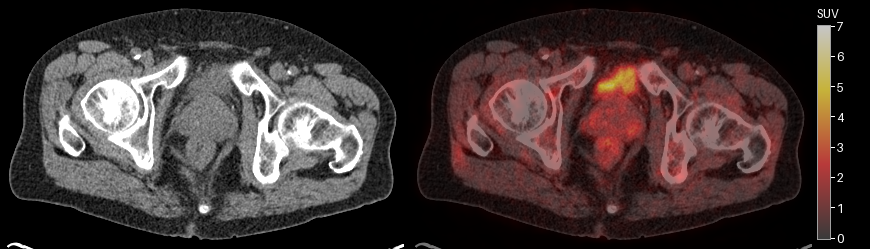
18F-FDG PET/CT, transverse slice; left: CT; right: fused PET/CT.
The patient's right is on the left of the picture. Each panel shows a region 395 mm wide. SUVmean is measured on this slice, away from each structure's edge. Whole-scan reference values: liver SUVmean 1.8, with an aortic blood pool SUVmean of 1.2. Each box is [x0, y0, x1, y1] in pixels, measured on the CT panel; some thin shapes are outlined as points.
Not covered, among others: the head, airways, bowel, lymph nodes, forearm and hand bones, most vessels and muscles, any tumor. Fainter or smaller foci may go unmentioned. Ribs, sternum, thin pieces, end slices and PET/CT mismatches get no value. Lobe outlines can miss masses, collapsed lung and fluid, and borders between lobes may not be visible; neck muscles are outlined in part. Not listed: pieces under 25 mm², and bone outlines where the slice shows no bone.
The slice passes through the pelvis.
[{"structure": "urinary bladder", "location": "[187, 64, 231, 98]", "uptake": "peak SUV 5.8 in this picture"}, {"structure": "left femoral artery", "location": "[288, 65, 297, 75]"}, {"structure": "right femoral artery", "location": "[131, 48, 140, 58]"}, {"structure": "left femoral vein", "location": "[269, 63, 287, 79]", "uptake": "SUVmean 1.0, below the liver"}, {"structure": "right external iliac or femoral vein", "location": "[141, 51, 153, 66]"}, {"structure": "left gluteus maximus", "location": "[223, 174, 361, 218]", "uptake": "SUVmean 0.6"}, {"structure": "right gluteus maximus", "location": "[48, 153, 176, 216]", "uptake": "SUVmean 0.7"}, {"structure": "right gluteus medius", "location": "[40, 97, 60, 136]", "uptake": "SUVmean 0.9"}, {"structure": "left iliopsoas", "location": "[294, 77, 334, 110]", "uptake": "SUVmean 0.9"}, {"structure": "right iliopsoas", "location": "[97, 53, 131, 73]", "uptake": "SUVmean 0.6"}, {"structure": "left acetabulum, superior pubic ramus and ischium", "location": "outline 238,62 247,62 280,100 268,119 267,129 284,137 288,152 279,160 279,175 273,183 261,183 252,170 258,123 265,116 266,102 260,92 246,95 235,86 228,70", "uptake": "SUVmean 1.2"}, {"structure": "right acetabulum, superior pubic ramus and ischium", "location": "outline 178,56 187,59 187,72 176,86 165,87 154,94 153,164 150,169 143,169 109,137 115,131 130,127 145,113 145,102 132,86 132,79 164,70", "uptake": "SUVmean 1.2"}, {"structure": "coccyx or lowest sacrum", "location": "[200, 205, 208, 212]"}, {"structure": "left femur", "location": "[277, 102, 362, 172]", "uptake": "SUVmean 0.7"}, {"structure": "right femur", "location": "[81, 79, 139, 134] and [59, 116, 84, 155]", "uptake": "SUVmean 0.7"}]